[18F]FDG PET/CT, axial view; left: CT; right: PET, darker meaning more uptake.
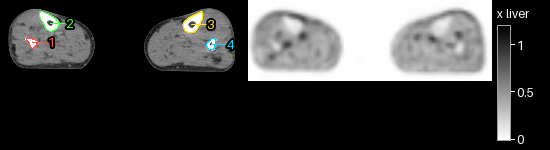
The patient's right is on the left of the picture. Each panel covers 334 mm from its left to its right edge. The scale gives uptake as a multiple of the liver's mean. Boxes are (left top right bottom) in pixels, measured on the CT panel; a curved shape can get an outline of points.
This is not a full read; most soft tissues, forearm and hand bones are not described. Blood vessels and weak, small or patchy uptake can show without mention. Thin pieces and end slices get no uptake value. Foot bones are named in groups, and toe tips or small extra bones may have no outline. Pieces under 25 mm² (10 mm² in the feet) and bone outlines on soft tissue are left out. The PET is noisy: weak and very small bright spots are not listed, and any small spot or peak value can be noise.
The slice passes through the lower legs.
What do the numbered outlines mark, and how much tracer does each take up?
1: right fibula
2: right tibia, about 0.4 x liver
3: left tibia, about 0.2 x liver
4: left fibula